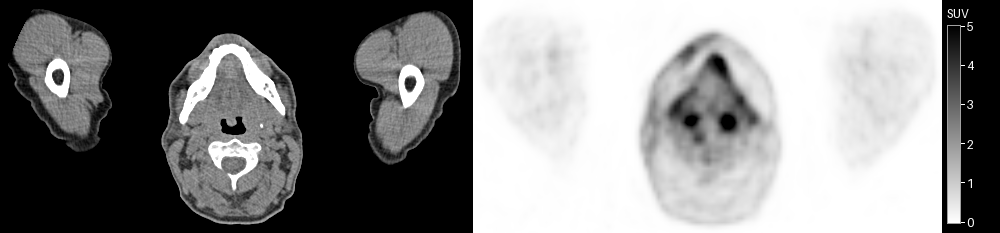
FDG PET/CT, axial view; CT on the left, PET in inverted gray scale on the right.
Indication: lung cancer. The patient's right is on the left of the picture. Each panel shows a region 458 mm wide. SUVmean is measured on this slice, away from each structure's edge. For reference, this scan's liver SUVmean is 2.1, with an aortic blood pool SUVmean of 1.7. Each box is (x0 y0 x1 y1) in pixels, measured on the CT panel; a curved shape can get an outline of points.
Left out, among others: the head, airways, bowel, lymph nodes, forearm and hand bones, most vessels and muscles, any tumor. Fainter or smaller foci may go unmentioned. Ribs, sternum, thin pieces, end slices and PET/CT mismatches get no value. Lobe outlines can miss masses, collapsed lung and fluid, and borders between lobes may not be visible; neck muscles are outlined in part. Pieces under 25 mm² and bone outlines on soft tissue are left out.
Level of the upper cervical spine.
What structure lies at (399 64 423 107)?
Left humerus, SUVmean 0.6.
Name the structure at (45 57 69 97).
Right humerus, SUVmean 0.6.
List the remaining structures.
Cervical vertebra: outline 233,139 242,144 256,142 259,145 255,166 236,178 235,187 230,175 243,172 247,159 243,155 224,155 217,166 208,151 213,142; SUVmean 1.9
An area of increased uptake lies at the level of the upper neck, over 4 cm in front of the spine, covering (231 53 284 133); peak above SUV 5, the top of the scale. There is a focus of increased uptake at the level of the upper neck, right of the midline, next to the spine (peak above SUV 5, the top of the scale), at (194 86 231 141). A focus of increased uptake lies at the level of the upper neck, over 4 cm in front of the spine, at (206 45 222 58); peak SUV 3.6 in this picture.